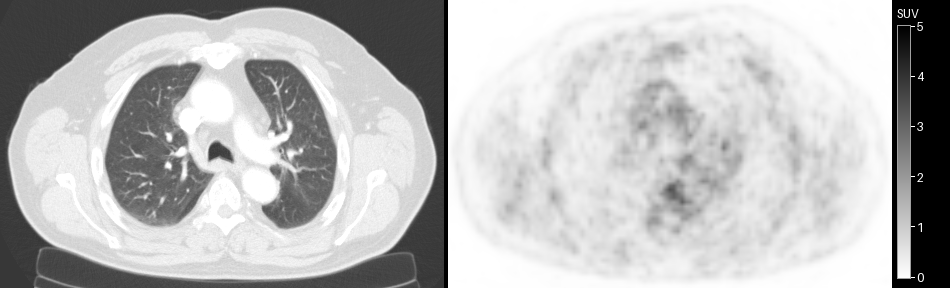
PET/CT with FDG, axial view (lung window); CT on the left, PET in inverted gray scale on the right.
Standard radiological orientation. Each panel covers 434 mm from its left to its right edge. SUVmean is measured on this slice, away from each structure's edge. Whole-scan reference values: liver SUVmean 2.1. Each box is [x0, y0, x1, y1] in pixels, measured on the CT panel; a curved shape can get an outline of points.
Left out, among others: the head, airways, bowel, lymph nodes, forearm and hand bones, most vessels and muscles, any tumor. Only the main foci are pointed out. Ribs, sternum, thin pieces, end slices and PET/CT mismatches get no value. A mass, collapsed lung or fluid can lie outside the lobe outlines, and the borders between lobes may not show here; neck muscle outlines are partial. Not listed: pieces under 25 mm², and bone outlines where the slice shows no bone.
Thoracic level.
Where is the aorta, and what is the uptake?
At [192, 81, 234, 122] and [241, 167, 275, 202]; SUVmean 1.4, below the liver.
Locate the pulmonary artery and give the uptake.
At [235, 118, 272, 163]; SUVmean 1.1, below the liver.
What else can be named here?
Right ribs: outline 135,75 112,113 111,119 102,126 102,116 110,101 121,87 and [92, 149, 101, 183] and outline 101,195 108,196 117,207 120,215 118,220 123,224 124,228 118,225 109,213 105,211 101,202 and [201, 197, 207, 208]
Right scapula: outline 66,173 74,179 75,195 81,209 96,226 115,238 118,246 110,245 107,237 79,210 72,191 59,183 57,176
Left deep back muscles: [232, 226, 266, 252]; SUVmean 0.8
Left upper lobe: [244, 60, 337, 209]; SUVmean 0.6, well below the liver
Right upper lobe: [105, 63, 212, 226]; SUVmean 0.5, well below the liver
Left lower lobe: [262, 190, 318, 228]; SUVmean 0.6, well below the liver
Left ribs: outline 306,69 317,78 331,96 335,115 327,109 and [338, 136, 348, 177] and [323, 192, 343, 225]
Right deep back muscles: [186, 226, 221, 252]; SUVmean 0.7
Sternum: [200, 43, 236, 68]
Right lower lobe: [166, 189, 203, 225]
Left scapula: outline 375,170 382,170 385,173 383,180 371,189 367,205 359,219 343,240 339,244 335,243 362,210 367,198 367,177; SUVmean 0.8
Vertebra: [193, 178, 245, 232]; SUVmean 2.4